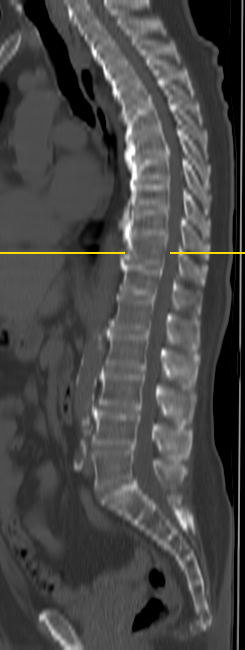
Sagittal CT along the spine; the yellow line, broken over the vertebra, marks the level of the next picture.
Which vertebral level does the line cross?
The line runs through the body of T11.
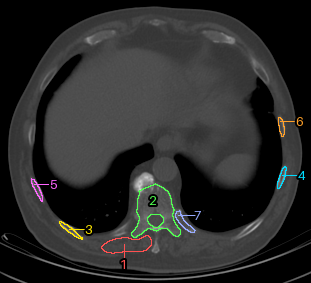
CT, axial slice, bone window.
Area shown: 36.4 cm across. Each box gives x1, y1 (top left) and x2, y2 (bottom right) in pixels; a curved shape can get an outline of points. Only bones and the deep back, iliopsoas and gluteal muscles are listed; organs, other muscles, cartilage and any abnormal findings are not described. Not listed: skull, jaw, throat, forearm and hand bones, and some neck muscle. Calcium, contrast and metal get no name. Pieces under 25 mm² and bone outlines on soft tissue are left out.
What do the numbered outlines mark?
1: right deep back muscles
2: T11 vertebra
3: right 10th rib
4: left 9th rib
5: right 9th rib
6: left 8th rib
7: left 11th rib
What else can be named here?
Part of T10: x1=152 y1=239 x2=158 y2=253
Left 7th rib: x1=254 y1=65 x2=269 y2=83
Left 10th rib: x1=232 y1=218 x2=262 y2=239
Right 7th rib: x1=40 y1=69 x2=55 y2=90
Right 8th rib: x1=29 y1=124 x2=34 y2=144
Right 11th rib: x1=112 y1=227 x2=124 y2=236
Left deep back muscles: x1=160 y1=234 x2=209 y2=254